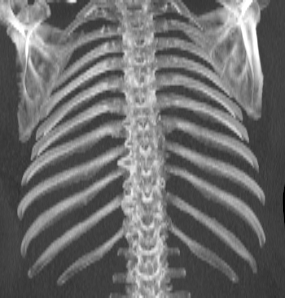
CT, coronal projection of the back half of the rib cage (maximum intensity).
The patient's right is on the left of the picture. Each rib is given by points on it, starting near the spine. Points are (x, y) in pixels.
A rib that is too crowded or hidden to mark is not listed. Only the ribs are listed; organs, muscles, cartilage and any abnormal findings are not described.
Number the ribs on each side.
Right 1st rib: (101, 3) (82, 12)
Right 2nd rib: (104, 14) (85, 20)
Right 3rd rib: (108, 32) (88, 38)
Right 4th rib: (109, 46) (89, 58) (68, 72)
Right 5th rib: (110, 63) (89, 75) (68, 88)
Right 6th rib: (109, 83) (89, 93) (69, 106)
Right 7th rib: (111, 105) (90, 113) (71, 126)
Right 8th rib: (113, 128) (93, 138) (72, 146)
Right 9th rib: (115, 153) (94, 166) (74, 175)
Right 10th rib: (115, 173) (95, 187) (74, 200)
Right 11th rib: (116, 202) (96, 217) (75, 231)
Right 12th rib: (117, 236) (97, 253) (76, 265)
Left 1st rib: (158, 1) (180, 4)
Left 2nd rib: (161, 10)
Left 3rd rib: (165, 26)
Left 4th rib: (168, 42) (189, 47)
Left 5th rib: (168, 61) (189, 65) (209, 74)
Left 6th rib: (168, 79) (189, 82) (210, 93)
Left 7th rib: (169, 100) (190, 104) (211, 114)
Left 8th rib: (170, 123) (192, 129) (214, 138)
Left 9th rib: (172, 147) (194, 157) (215, 167)
Left 10th rib: (174, 169) (195, 181) (216, 194)
Left 11th rib: (174, 200) (196, 213) (217, 228)
Left 12th rib: (175, 229) (197, 248) (218, 262)